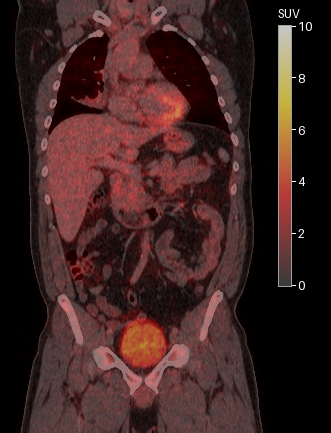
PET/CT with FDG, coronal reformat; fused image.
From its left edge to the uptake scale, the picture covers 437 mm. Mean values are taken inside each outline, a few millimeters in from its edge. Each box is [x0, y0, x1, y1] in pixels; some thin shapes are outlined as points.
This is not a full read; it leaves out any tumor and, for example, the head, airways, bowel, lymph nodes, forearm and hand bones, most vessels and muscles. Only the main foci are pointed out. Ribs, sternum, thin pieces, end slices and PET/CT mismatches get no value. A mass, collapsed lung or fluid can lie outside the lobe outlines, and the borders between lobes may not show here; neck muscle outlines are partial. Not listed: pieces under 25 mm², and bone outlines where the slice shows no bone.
The plane lies in the middle of the trunk.
Anatomy and uptake:
- Urinary bladder: [121, 326, 165, 365]; peak SUV 6.0 in this picture
- Liver: [46, 114, 168, 241]; SUVmean 2.0
- Left lower lobe: [186, 112, 228, 132]
- Right lower lobe: outline 60,99 70,99 100,111 99,113 75,113 74,115 69,115 58,121 48,132 56,103; SUVmean 0.4, well below the liver
- Right middle lobe: [57, 86, 94, 100]
- Left upper lobe: [147, 30, 220, 115]; SUVmean 0.9, below the liver
- Right upper lobe: [58, 36, 107, 89]; SUVmean 0.9, below the liver
- Pancreas: [122, 176, 147, 207] and [155, 154, 174, 175]; SUVmean 2.1, similar to the liver
- Spleen: [218, 148, 229, 162]
- Stomach: [163, 129, 194, 153]; SUVmean 2.1, similar to the liver
- Left thyroid lobe: [130, 0, 139, 18]
- Right thyroid lobe: [116, 0, 129, 18]; SUVmean 1.7, similar to the liver
- Myocardium: outline 157,81 171,82 186,99 187,108 184,115 179,121 171,125 152,125 142,115 143,109 152,118 170,118 179,110 180,103 170,89 167,87 151,87; SUVmean 2.6, above the liver
- Left atrium: [136, 90, 148, 106]
- Right atrium: [110, 94, 135, 117]; SUVmean 1.6, below the liver
- Left ventricle: [143, 88, 179, 117]; SUVmean 2.6, above the liver
- Aorta: [115, 37, 137, 72] and [140, 231, 149, 261] and [130, 84, 141, 91]; SUVmean 1.7, similar to the liver
- Left iliac artery: [171, 326, 177, 333]
- Right common iliac artery: [130, 262, 143, 284]
- Right external iliac artery: [107, 328, 111, 333]
- Left external iliac or femoral vein: [169, 332, 177, 342]
- Right external iliac or femoral vein: [105, 334, 112, 344]
- Portal and splenic vein: outline 105,156 109,156 119,163 135,167 139,171 139,179 134,179 121,171 110,170 104,166 87,166 87,163 94,163 and [149, 167, 158, 177]; SUVmean 2.0, similar to the liver
- Pulmonary artery: [130, 56, 151, 76]; SUVmean 1.5, below the liver
- Left gluteus medius: [218, 319, 229, 338]
- Right gluteus medius: [52, 319, 59, 336]
- Left gluteus minimus: [211, 307, 224, 348]; SUVmean 1.1
- Right gluteus minimus: [60, 309, 71, 346]; SUVmean 1.0
- Left iliopsoas: [178, 298, 209, 353] and [196, 360, 215, 389]; SUVmean 0.9
- Right iliopsoas: [74, 306, 104, 348] and [67, 369, 86, 391]; SUVmean 1.1
- Left hip bone: outline 175,343 179,345 182,343 187,347 187,359 181,366 166,365 162,369 156,386 157,393 155,393 147,385 145,379; SUVmean 1.8
- Left ilium: outline 215,291 221,291 222,297 212,311 205,338 200,340 200,330 209,310 211,296; SUVmean 1.8
- Right hip bone: outline 100,345 107,347 129,371 139,377 139,385 131,395 129,393 130,388 118,366 110,366 104,370 97,365 93,357 93,351; SUVmean 1.7
- Right ilium: outline 60,294 66,296 75,313 82,339 81,344 77,344 67,313 58,303; SUVmean 1.9
- Left clavicle: [151, 6, 165, 23]; SUVmean 1.0
- Right clavicle: [93, 9, 109, 25]; SUVmean 1.1
- Right ribs: [89, 30, 102, 36] and [69, 45, 76, 51] and [58, 62, 64, 72] and [53, 81, 59, 89] and [49, 99, 55, 108] and [44, 116, 50, 126] and [41, 139, 45, 149] and [42, 167, 45, 175] and [44, 195, 48, 201]
- Left ribs: [163, 24, 176, 31] and [188, 37, 195, 44] and [201, 56, 208, 63] and [211, 75, 217, 83] and [218, 97, 223, 106] and [225, 112, 231, 123] and [232, 133, 237, 145] and [233, 161, 237, 170] and [232, 184, 235, 192]